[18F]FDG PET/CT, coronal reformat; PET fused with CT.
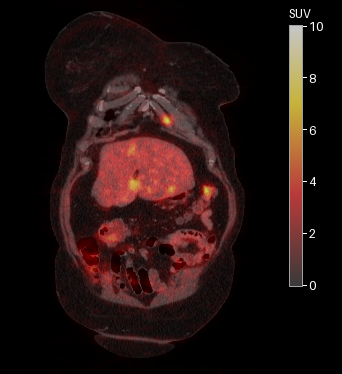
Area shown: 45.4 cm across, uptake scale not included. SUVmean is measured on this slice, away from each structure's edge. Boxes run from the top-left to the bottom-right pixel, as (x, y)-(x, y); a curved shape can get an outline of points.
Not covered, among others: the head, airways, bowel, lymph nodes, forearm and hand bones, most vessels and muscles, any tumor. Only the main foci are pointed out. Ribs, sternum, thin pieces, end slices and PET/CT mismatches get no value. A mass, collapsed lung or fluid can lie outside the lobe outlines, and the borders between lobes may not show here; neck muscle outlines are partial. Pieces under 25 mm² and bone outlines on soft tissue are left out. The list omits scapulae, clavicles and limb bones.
The plane lies in the front part of the trunk.
| Structure | Location | Uptake |
|---|---|---|
| liver | (90, 137)-(195, 207) | SUVmean about 2.9 |
| right middle lobe | (104, 110)-(114, 119) | - |
| stomach | (167, 189)-(189, 203) | - |
| sternum | (145, 99)-(151, 103) | - |
| right ribs | (96, 101)-(101, 109) and (88, 116)-(91, 121) | - |
There is a focus of increased uptake in the chest, left of the midline (peak SUV 7.5 in this picture), at (162, 116)-(170, 124).
There is increased uptake outside the named organs at (203, 185)-(210, 196) (peak SUV 7.0 in this picture). Uptake is also increased at (128, 177)-(141, 191), (127, 144)-(134, 153) and (168, 185)-(173, 187) (highest among them: peak SUV 6.5 in this picture).